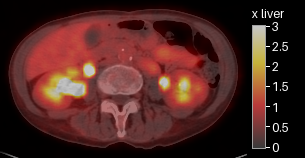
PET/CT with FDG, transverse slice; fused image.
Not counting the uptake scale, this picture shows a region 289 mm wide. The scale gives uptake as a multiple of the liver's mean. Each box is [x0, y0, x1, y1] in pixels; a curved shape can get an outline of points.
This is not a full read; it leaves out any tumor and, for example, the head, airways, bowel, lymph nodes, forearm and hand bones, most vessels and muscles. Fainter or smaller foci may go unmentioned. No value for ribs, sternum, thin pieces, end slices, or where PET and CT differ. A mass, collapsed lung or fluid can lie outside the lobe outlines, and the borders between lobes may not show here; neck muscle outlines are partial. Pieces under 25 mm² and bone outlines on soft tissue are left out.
Abdominal level.
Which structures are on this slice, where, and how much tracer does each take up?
The gallbladder is at [85, 24, 102, 46], mean uptake 0.3 times the liver's. Left kidney, [164, 69, 207, 112], mean uptake 1.3 times the liver's. The right kidney is at [32, 68, 73, 108], mean uptake 1.6 times the liver's. Liver [25, 23, 87, 78]: mean uptake on this slice 1.0 times the whole liver's mean. The stomach is at [113, 20, 158, 46], mean uptake 0.4 times the liver's. Aorta: [119, 50, 131, 60]. Left deep back muscles [128, 109, 170, 141]: mean uptake 0.4 times the liver's. The right deep back muscles are at [72, 112, 114, 139], mean uptake 0.4 times the liver's. Left psoas, [145, 69, 159, 98], mean uptake 0.3 times the liver's. The right psoas is at [82, 73, 94, 100], mean uptake 0.7 times the liver's. Vertebrae (parts of two levels), [97, 65, 142, 94] and [101, 101, 106, 111] and [105, 102, 136, 136], mean uptake 0.5 times the liver's.
On PET there is increased uptake at [159, 77, 168, 88] and [179, 79, 189, 99], in or next to the left kidney (brightest of these: peak above 3 times the liver's mean, the top of the scale). Increased uptake in or close to the right kidney lies at [45, 76, 84, 99]; peak above 3 times the liver's mean, the top of the scale.
Further areas of uptake in the abdomen or pelvis: [83, 63, 94, 76]; peak above 3 times the liver's mean, the top of the scale.